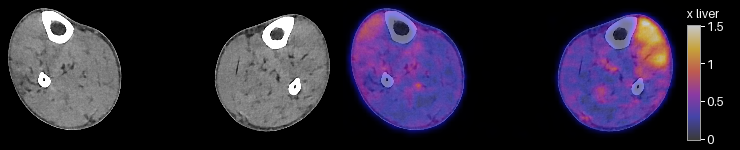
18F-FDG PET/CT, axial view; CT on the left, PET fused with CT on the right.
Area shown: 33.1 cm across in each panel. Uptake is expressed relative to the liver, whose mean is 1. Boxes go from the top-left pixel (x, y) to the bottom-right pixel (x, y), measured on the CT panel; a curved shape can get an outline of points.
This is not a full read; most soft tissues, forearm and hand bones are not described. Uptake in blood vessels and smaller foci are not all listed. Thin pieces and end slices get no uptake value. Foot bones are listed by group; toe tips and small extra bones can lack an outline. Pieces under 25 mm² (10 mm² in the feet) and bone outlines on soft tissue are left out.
The slice passes through the lower legs.
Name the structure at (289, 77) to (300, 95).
Left fibula.
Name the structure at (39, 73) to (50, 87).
Right fibula.
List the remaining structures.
Left tibia: (263, 16) to (294, 49); mean uptake 0.1 times the liver's
Right tibia: (42, 10) to (73, 44); mean uptake 0.1 times the liver's
There is a focus of increased uptake in the left lower leg, next to the left tibia (peak over 1.5 x liver, where the scale ends), at (291, 17) to (325, 68). A blood vessel, other physiologic uptake, inflammation or a lesion can look like this.